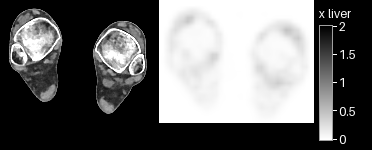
FDG PET/CT, transverse slice; left: CT; right: PET, darker meaning more uptake.
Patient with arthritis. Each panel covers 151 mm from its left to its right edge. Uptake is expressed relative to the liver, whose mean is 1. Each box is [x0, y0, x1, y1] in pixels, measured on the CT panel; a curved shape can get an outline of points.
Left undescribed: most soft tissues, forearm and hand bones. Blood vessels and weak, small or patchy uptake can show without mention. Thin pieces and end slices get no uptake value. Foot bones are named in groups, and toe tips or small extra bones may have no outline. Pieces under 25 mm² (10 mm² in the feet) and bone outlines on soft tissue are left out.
Ankle or foot level.
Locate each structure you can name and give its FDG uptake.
| Structure | Location | Uptake |
|---|---|---|
| left fibula | [129, 54, 145, 74] | - |
| right fibula | [11, 43, 27, 64] | - |
| left tibia | [95, 29, 140, 71] | mean uptake 0.1 times the liver's |
| right tibia | [15, 17, 59, 61] | mean uptake 0.1 times the liver's |